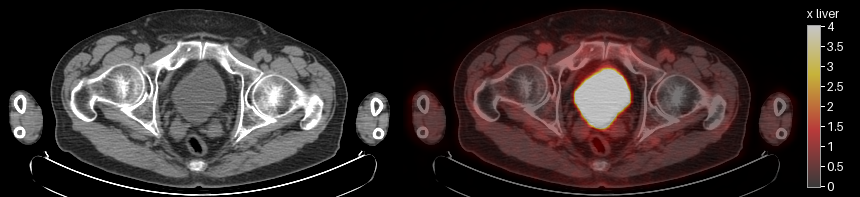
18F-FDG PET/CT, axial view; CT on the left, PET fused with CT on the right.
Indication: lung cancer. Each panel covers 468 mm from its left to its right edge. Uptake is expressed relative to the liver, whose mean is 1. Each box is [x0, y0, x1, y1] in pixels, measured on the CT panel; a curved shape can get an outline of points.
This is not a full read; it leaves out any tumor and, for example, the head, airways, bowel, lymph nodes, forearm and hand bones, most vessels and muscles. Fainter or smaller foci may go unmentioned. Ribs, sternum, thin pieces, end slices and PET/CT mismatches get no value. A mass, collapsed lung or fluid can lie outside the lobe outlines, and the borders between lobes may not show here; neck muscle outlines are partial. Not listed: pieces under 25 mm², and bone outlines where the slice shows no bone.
Pelvic level.
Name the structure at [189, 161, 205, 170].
Coccyx or lowest sacrum.
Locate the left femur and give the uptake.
At [252, 74, 321, 128]; mean uptake 0.1 times the liver's.
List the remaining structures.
Right gluteus maximus: outline 78,122 97,124 114,130 133,143 160,154 178,169 178,175 165,175 105,153 77,128; mean uptake 0.4 times the liver's
Right hip bone: outline 179,42 198,42 200,51 187,55 179,66 170,70 164,69 158,76 154,103 158,133 155,135 120,108 135,102 150,91 149,80 141,67 167,56; mean uptake 0.5 times the liver's
Right femur: [70, 63, 144, 121]; mean uptake 0.2 times the liver's
Urinary bladder: [172, 62, 225, 113]; peak above 4 times the liver's mean, the top of the scale
Right iliopsoas: [106, 47, 132, 60]; mean uptake 0.5 times the liver's
Left hip bone: outline 206,43 226,47 238,61 263,73 260,80 249,89 248,96 259,109 272,116 274,122 253,129 236,141 235,134 242,106 241,79 225,67 220,52 213,51 204,55; mean uptake 0.4 times the liver's
Left femoral vein: [253, 52, 261, 61]
Left gluteus maximus: outline 299,131 313,131 315,136 284,157 228,175 213,173 214,168 230,156; mean uptake 0.4 times the liver's
Right femoral artery: [135, 44, 142, 52]
Left femoral artery: [263, 52, 270, 60]
Left iliopsoas: [270, 57, 293, 74]; mean uptake 0.4 times the liver's
Right femoral vein: [142, 44, 149, 53]
Increased uptake in or close to the urinary bladder lies at [171, 68, 227, 129]; peak above 4 times the liver's mean, the top of the scale.